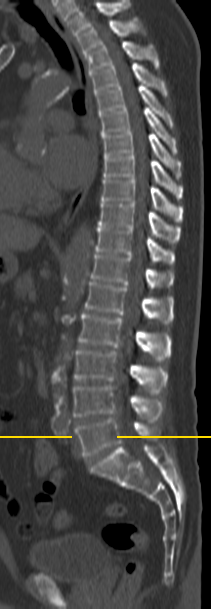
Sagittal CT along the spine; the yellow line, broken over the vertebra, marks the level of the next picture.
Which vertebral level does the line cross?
The line runs through the body of L5.
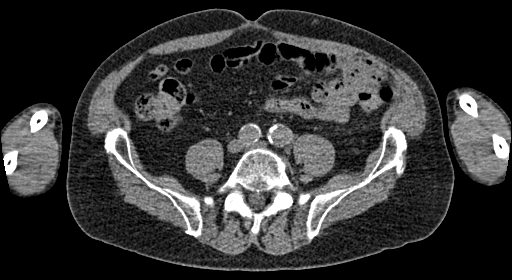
CT, axial slice, soft-tissue window.
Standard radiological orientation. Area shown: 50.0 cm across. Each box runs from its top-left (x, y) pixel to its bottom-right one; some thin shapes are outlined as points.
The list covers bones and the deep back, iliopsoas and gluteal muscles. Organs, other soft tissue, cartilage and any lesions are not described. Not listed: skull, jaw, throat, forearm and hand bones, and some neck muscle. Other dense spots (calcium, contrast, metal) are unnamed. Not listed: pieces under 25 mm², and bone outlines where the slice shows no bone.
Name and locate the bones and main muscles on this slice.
Anatomy:
L5 vertebra: (220, 149) to (288, 192) and (229, 197) to (250, 216) and (264, 199) to (288, 215) and (252, 214) to (262, 232)
Left ilium: outline (389, 126) (404, 134) (400, 172) (394, 167) (389, 168) (343, 196) (323, 216) (316, 235) (309, 241) (306, 222) (312, 200) (318, 194) (348, 188) (367, 177) (380, 158) (383, 137)
Right ilium: outline (117, 126) (125, 129) (131, 159) (149, 179) (181, 196) (197, 200) (202, 219) (199, 236) (186, 232) (188, 223) (168, 196) (147, 185) (113, 153) (107, 152) (104, 147) (107, 133)
Sacrum: (298, 194) to (310, 204) and (204, 197) to (213, 205)
Left deep back muscles: (263, 214) to (303, 252)
Right deep back muscles: (206, 211) to (248, 252)
Left gluteus medius: outline (391, 169) (396, 182) (387, 198) (353, 218) (324, 224) (335, 206)
Right gluteus medius: outline (111, 163) (122, 166) (141, 185) (168, 200) (182, 217) (182, 224) (172, 224) (129, 201) (112, 178)
Left psoas: (292, 134) to (333, 175)
Left iliacus: outline (378, 145) (379, 155) (367, 173) (331, 190) (321, 190) (321, 185) (334, 177) (356, 173) (368, 154)
Right psoas: (186, 140) to (222, 179)
Right iliacus: (154, 177) to (183, 192)